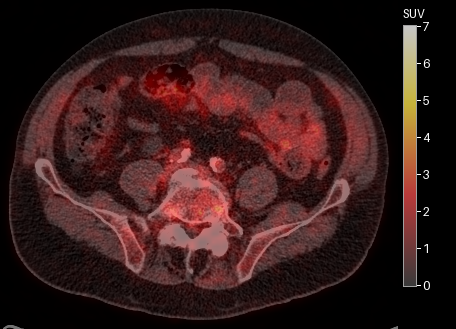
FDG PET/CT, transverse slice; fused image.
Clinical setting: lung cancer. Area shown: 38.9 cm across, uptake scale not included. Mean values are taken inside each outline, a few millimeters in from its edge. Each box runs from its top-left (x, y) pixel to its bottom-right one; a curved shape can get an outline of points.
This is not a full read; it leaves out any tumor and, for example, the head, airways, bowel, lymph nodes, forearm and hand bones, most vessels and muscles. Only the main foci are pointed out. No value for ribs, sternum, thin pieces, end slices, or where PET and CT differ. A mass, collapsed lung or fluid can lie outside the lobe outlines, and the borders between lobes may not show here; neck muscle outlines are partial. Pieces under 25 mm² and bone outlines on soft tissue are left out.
The slice passes through the pelvis.
Outlined structures:
Left common iliac artery: (210, 158) to (224, 174)
Right iliac artery: (170, 149) to (189, 163)
Left iliac vein: (190, 162) to (209, 175)
Right iliac vein: (161, 164) to (175, 180)
Left deep back muscles: (196, 256) to (233, 288); SUVmean about 0.9
Right deep back muscles: (145, 245) to (183, 283); SUVmean about 0.6
Left gluteus medius: outline (334, 207) (341, 207) (343, 215) (326, 241) (270, 268) (259, 268) (259, 261) (271, 245) (306, 229); SUVmean about 0.7
Right gluteus medius: outline (40, 187) (104, 225) (118, 239) (121, 254) (111, 257) (54, 224) (45, 214); SUVmean about 0.7
Left psoas: (237, 167) to (275, 208); SUVmean about 0.8
Left iliacus: (259, 204) to (304, 228); SUVmean about 0.9
Right psoas: (122, 161) to (160, 201); SUVmean about 0.9
Right iliacus: (84, 193) to (123, 211); SUVmean about 0.8
Left ilium: outline (339, 178) (346, 179) (349, 185) (346, 198) (309, 223) (271, 241) (256, 259) (250, 277) (237, 280) (236, 267) (244, 257) (251, 236) (312, 215) (327, 200) (334, 181); SUVmean about 1.2
Right ilium: outline (37, 158) (46, 158) (50, 162) (56, 180) (71, 195) (97, 209) (126, 216) (130, 231) (144, 253) (140, 271) (136, 274) (125, 265) (124, 247) (109, 224) (54, 191) (37, 174) (34, 166); SUVmean about 1.2
Sacrum: (134, 216) to (149, 232)
Vertebra: (148, 173) to (241, 272); SUVmean about 1.8